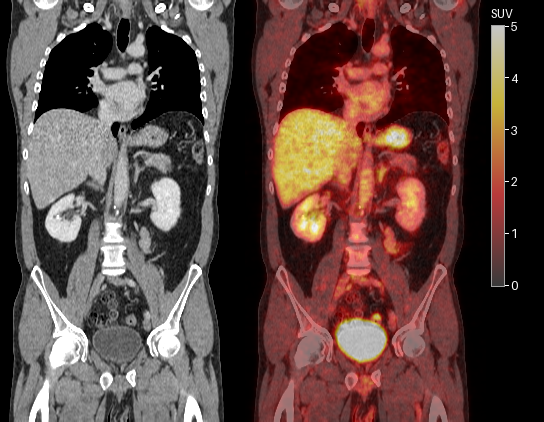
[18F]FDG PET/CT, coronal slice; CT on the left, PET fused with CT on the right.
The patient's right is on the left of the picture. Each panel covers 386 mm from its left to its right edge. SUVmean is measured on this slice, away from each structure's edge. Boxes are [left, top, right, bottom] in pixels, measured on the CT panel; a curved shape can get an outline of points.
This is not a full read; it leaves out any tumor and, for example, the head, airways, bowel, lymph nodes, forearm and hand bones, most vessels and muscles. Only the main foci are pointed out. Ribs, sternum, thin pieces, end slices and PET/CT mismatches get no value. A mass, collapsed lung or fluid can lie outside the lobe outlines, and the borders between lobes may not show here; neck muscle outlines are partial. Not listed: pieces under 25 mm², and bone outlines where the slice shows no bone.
The plane lies in the middle of the trunk.
The left adrenal gland is at [133, 161, 142, 185]. The right adrenal gland is at [86, 182, 97, 188]. Urinary bladder [93, 326, 140, 361]: peak above SUV 5, the top of the scale. Left kidney [150, 178, 179, 230]: SUVmean 2.4, below the liver. Right kidney [45, 193, 80, 241] and [76, 195, 83, 203]: SUVmean 3.1, similar to the liver. The liver is at [26, 109, 99, 209] and [101, 133, 116, 168], SUVmean 3.4. The left lower lobe is at outline 187,90 198,92 199,94 203,123 194,113 186,110 168,110 167,112 159,113 138,127 132,127 132,122 143,115 147,105 160,105 173,98 179,92 186,92, SUVmean 0.6, well below the liver. Right lower lobe, [35, 96, 95, 119] and [112, 124, 117, 134], SUVmean 0.8, well below the liver. The right middle lobe is at [39, 81, 94, 98], SUVmean 0.7, well below the liver. Left upper lobe, [146, 26, 199, 104], SUVmean 0.6, well below the liver. Right upper lobe, [42, 24, 111, 85], SUVmean 0.6, well below the liver. The pancreas is at [145, 154, 170, 172], SUVmean 1.4, below the liver. Stomach, [129, 126, 167, 147], SUVmean 4.1, above the liver. The left atrium is at [104, 81, 142, 113], SUVmean 2.3, below the liver. Right atrium [99, 99, 117, 117]: SUVmean 2.5, below the liver. Aorta, [113, 158, 128, 207] and [126, 43, 144, 55], SUVmean 2.4, below the liver. The left iliac artery is at [124, 278, 134, 286]. Left external iliac artery: [145, 311, 149, 318]. The right iliac artery is at [92, 291, 97, 297]. Left iliac vein: [107, 276, 123, 284]. The left external iliac or femoral vein is at [143, 317, 150, 331]. Right iliac vein, outline 98,272 103,276 102,282 92,294 90,307 86,314 84,314 84,304 90,297 93,281, SUVmean 1.9, below the liver. Inferior vena cava outline 99,109 101,113 114,118 109,128 109,134 105,137 100,148 100,155 105,163 105,181 102,187 99,187 88,173 100,140 98,130: SUVmean 2.4, below the liver. Portal and splenic vein at [145, 159, 150, 166]. The pulmonary artery is at [104, 64, 142, 78], SUVmean 1.9, below the liver. Left gluteus medius, [189, 279, 209, 338], SUVmean 0.8. The right gluteus medius is at [19, 281, 38, 350], SUVmean 0.8. Left gluteus minimus, [182, 294, 195, 342], SUVmean 0.8. Right gluteus minimus, [38, 293, 50, 338], SUVmean 0.9. Left iliopsoas outline 131,246 142,257 143,263 155,268 160,279 161,288 165,294 173,291 183,274 187,272 182,292 168,311 165,320 158,325 153,325 151,322 149,306 143,287 135,277 and [176, 349, 188, 380]: SUVmean 0.9. The right iliopsoas is at outline 92,225 95,227 95,241 97,242 94,267 83,307 81,308 80,322 77,325 73,325 51,299 45,279 48,278 53,288 61,296 67,295 70,274 74,264 85,252 88,234 and [49, 375, 55, 385], SUVmean 0.9. Left ilium and acetabulum outline 192,264 199,266 201,273 192,283 186,296 179,315 177,331 165,335 158,346 155,347 156,353 152,355 147,350 147,338 152,330 167,320 171,309 186,286: SUVmean 1.0. Left pubic bone at [126, 369, 134, 385]. Right ilium and acetabulum outline 35,264 40,270 43,284 51,301 64,315 65,319 73,326 80,328 86,338 87,353 83,361 81,348 79,350 77,345 67,338 58,338 53,335 56,331 56,324 43,294 31,277: SUVmean 1.0. Right pubic bone [100, 371, 111, 389]: SUVmean 1.1. Left clavicle at [155, 4, 164, 12]. The right clavicle is at [84, 4, 92, 12]. Left femur, [157, 336, 179, 355] and [184, 394, 201, 421], SUVmean 0.5. Right femur, [49, 338, 80, 370] and [29, 379, 47, 421], SUVmean 0.6. Left humerus, [189, 0, 212, 10], SUVmean 0.3. Right humerus, [34, 0, 57, 8], SUVmean 0.5. Vertebrae (parts of three levels) [104, 223, 122, 241] and [101, 246, 123, 265] and [103, 270, 123, 273]: SUVmean 1.5. Right ribs: [73, 24, 85, 31] and [56, 34, 64, 42] and [45, 49, 50, 53] and [40, 60, 44, 67] and [37, 71, 41, 80] and [35, 84, 39, 91] and [32, 101, 36, 110] and [28, 124, 32, 134] and [23, 150, 26, 158] and [24, 182, 27, 192]. Left ribs at [160, 26, 173, 33] and [183, 36, 189, 44] and [195, 51, 200, 57] and [199, 64, 203, 70] and [201, 79, 205, 85] and [200, 92, 205, 100] and [202, 109, 206, 117] and [204, 131, 207, 142] and [207, 156, 211, 164] and [206, 186, 209, 194].
Increased uptake in or close to the right kidney lies at [57, 221, 59, 226] and [67, 223, 71, 230]; highest among them: peak above SUV 5, the top of the scale.